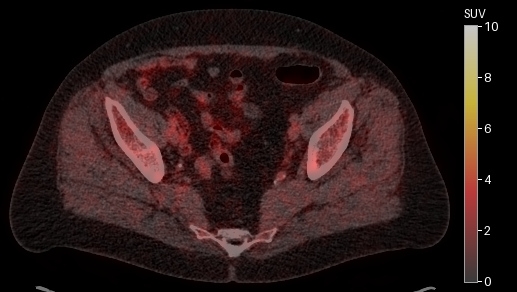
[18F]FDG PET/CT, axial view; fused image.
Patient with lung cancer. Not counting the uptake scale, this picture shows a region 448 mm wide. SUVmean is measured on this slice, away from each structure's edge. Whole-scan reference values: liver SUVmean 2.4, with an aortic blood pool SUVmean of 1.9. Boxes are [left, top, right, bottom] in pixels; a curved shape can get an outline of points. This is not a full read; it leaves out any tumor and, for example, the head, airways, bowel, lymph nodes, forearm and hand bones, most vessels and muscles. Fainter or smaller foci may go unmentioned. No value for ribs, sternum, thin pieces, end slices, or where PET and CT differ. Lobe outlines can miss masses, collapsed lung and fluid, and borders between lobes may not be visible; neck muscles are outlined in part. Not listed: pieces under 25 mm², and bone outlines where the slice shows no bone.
Pelvic level.
Left external iliac artery: [291, 113, 299, 121]. Right external iliac artery at [168, 117, 176, 127]. Left external iliac vein at [288, 122, 299, 140]. Right external iliac vein: [169, 128, 179, 144]. The left gluteus maximus is at [275, 184, 397, 249], SUVmean 0.8. Right gluteus maximus, [61, 181, 193, 247], SUVmean 0.8. Left gluteus medius, [321, 101, 397, 200], SUVmean 1.1. Right gluteus medius [61, 108, 145, 196]: SUVmean 1.0. Left gluteus minimus outline 365,101 374,104 367,140 353,160 335,172 354,140 358,107: SUVmean 1.0. Right gluteus minimus outline 91,101 99,102 108,130 130,159 134,170 115,160 101,143 87,110: SUVmean 1.0. Left iliopsoas, [300, 81, 357, 133], SUVmean 0.9. The right iliopsoas is at outline 109,87 126,91 144,107 162,116 167,122 167,138 162,143 154,143 126,110 112,100 107,93, SUVmean 1.0. The left ilium is at [308, 101, 353, 180], SUVmean 1.9. The right ilium is at [106, 97, 163, 183], SUVmean 2.0. The sacrum is at [191, 225, 276, 257], SUVmean 0.8.